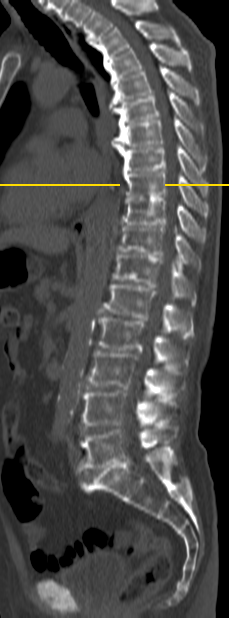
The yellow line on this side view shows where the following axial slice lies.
The line runs through the body of T9.
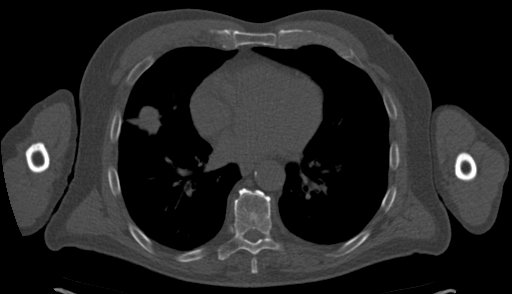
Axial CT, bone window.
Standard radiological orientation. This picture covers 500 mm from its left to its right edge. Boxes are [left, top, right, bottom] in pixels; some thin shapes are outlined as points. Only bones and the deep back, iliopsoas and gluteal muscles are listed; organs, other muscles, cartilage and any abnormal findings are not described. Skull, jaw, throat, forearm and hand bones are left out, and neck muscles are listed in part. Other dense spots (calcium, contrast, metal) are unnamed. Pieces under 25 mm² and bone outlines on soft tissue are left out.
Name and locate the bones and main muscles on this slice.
Anatomy:
- Part of T8: [251, 257, 256, 271]
- T9 vertebra: [218, 188, 285, 259]
- Left 5th rib: [343, 49, 359, 62]
- Left 6th rib: [383, 92, 396, 119]
- Left 7th rib: [389, 145, 397, 170]
- Left 8th rib: [381, 188, 394, 211]
- Left 9th rib: outline 361,232 367,232 368,234 364,241 347,253 339,256 332,256 331,254 328,256 326,254 337,251
- Right 5th rib: [126, 57, 153, 84]
- Right 6th rib: [111, 112, 120, 142]
- Right 7th rib: [109, 168, 120, 196]
- Right 8th rib: [129, 225, 153, 253]
- Right 9th rib: [178, 248, 203, 261]
- Sternum: [234, 31, 277, 45]
- Left humerus: [455, 152, 476, 181]
- Right humerus: [25, 142, 49, 173]
- Left deep back muscles: [260, 252, 310, 270]
- Right deep back muscles: [200, 254, 248, 271]